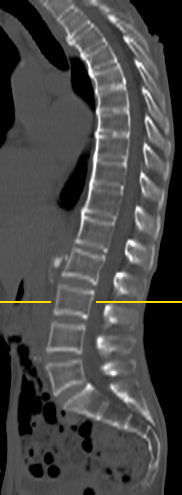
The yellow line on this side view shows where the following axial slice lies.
The line crosses the L3 vertebral body.
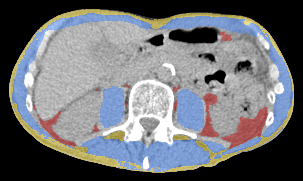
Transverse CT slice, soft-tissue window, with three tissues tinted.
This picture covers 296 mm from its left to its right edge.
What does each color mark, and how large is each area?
Yellow: subcutaneous fat, 31 cm²
Red: visceral fat, 16 cm²
Blue: skeletal muscle, 87 cm²